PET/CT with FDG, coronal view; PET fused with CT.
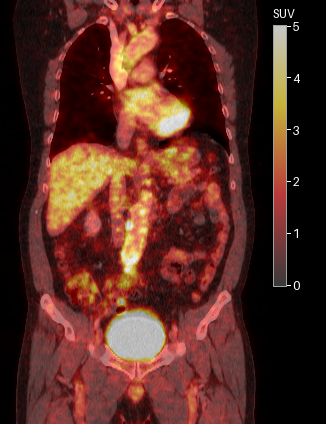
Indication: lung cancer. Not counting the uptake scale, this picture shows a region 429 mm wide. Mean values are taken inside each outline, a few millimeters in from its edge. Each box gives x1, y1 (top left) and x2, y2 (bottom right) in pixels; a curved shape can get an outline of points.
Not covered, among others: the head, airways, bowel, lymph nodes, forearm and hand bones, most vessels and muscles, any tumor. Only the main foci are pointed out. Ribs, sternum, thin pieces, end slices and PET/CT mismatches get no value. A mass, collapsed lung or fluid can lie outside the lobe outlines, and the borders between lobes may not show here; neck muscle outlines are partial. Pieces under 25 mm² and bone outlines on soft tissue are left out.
The plane lies in the middle of the trunk.
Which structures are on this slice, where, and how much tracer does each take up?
| Structure | Location | Uptake |
|---|---|---|
| bladder | x1=107 y1=319 x2=163 y2=361 | peak above the display maximum of SUV 5 |
| right kidney | x1=84 y1=210 x2=100 y2=235 | - |
| liver | x1=46 y1=144 x2=114 y2=235 and x1=123 y1=158 x2=128 y2=170 | mean SUV 3.2 |
| lower lobe of the left lung | x1=190 y1=109 x2=228 y2=153 and x1=160 y1=139 x2=172 y2=147 | mean SUV 0.4, well below the liver |
| lower lobe of the right lung | x1=49 y1=111 x2=114 y2=158 | mean SUV 0.5, well below the liver |
| middle lobe of the right lung | x1=58 y1=81 x2=111 y2=115 | mean SUV 0.6, well below the liver |
| upper lobe of the left lung | x1=158 y1=19 x2=220 y2=115 | mean SUV 0.7, well below the liver |
| upper lobe of the right lung | x1=60 y1=24 x2=110 y2=83 | mean SUV 0.6, well below the liver |
| pancreas | x1=171 y1=171 x2=198 y2=183 | mean SUV 2.4, below the liver |
| stomach with its contents | x1=148 y1=146 x2=199 y2=172 | mean SUV 2.6, below the liver |
| left lobe of the thyroid | x1=132 y1=4 x2=143 y2=14 | - |
| right lobe of the thyroid | x1=125 y1=4 x2=131 y2=14 | - |
| heart muscle | x1=153 y1=96 x2=189 y2=136 | mean SUV 4.5, above the liver |
| left atrium | x1=124 y1=88 x2=163 y2=125 | mean SUV 3.1, similar to the liver |
| right atrium | x1=118 y1=109 x2=135 y2=128 | mean SUV 2.1, below the liver |
| left ventricle | x1=157 y1=103 x2=177 y2=127 | mean SUV 4.3, above the liver |
| aorta | x1=123 y1=189 x2=155 y2=262 and x1=126 y1=30 x2=157 y2=59 | mean SUV 2.6 outside the foci, below the liver |
| left external iliac artery | x1=172 y1=325 x2=177 y2=331 | - |
| right external iliac artery | x1=94 y1=317 x2=100 y2=327 | - |
| left external iliac or femoral vein | x1=168 y1=328 x2=175 y2=340 | - |
| right iliac or femoral vein | x1=96 y1=326 x2=102 y2=342 | - |
| IVC | x1=109 y1=156 x2=125 y2=247 and x1=117 y1=122 x2=135 y2=149 | mean SUV 2.4, below the liver |
| portal or splenic vein | x1=167 y1=180 x2=173 y2=183 | - |
| pulmonary artery | x1=128 y1=62 x2=153 y2=82 | mean SUV 2.3, below the liver |
| left gluteus medius | x1=228 y1=326 x2=231 y2=331 | - |
| left gluteus minimus | x1=211 y1=308 x2=226 y2=339 | - |
| right gluteus minimus | x1=45 y1=315 x2=48 y2=320 | - |
| left iliopsoas muscle | x1=178 y1=295 x2=216 y2=378 | mean SUV 1.0 |
| right iliopsoas muscle | outline 57,302 62,302 71,310 79,311 88,317 93,332 91,339 87,340 80,352 77,353 76,369 72,376 66,380 60,370 60,364 63,356 75,354 74,341 76,334 73,326 56,307 | mean SUV 1.1 |
| left pubis | outline 178,341 184,341 184,354 179,357 176,355 169,363 162,363 159,367 147,372 142,378 138,378 137,362 147,362 159,355 166,343 172,351 | mean SUV 1.7 |
| left iliac bone | outline 223,289 227,291 230,296 229,299 222,304 215,318 206,326 206,333 203,339 197,339 197,326 214,307 | mean SUV 1.6 |
| right pubis | outline 104,343 117,358 135,364 135,370 133,371 135,374 132,378 129,378 129,375 122,370 115,369 111,365 104,365 99,357 104,352 | mean SUV 1.9 |
| right iliac bone | outline 44,293 47,293 53,305 71,326 73,340 67,339 64,326 60,322 56,322 48,311 42,307 40,298 | mean SUV 1.6 |
| right acetabulum and superior pubic ramus | x1=89 y1=341 x2=94 y2=355 | - |
| left clavicle | x1=152 y1=0 x2=163 y2=10 | - |
| right clavicle | x1=104 y1=0 x2=116 y2=8 | - |
| right ribs | x1=96 y1=17 x2=106 y2=23 and x1=78 y1=28 x2=83 y2=33 and x1=65 y1=41 x2=70 y2=48 and x1=59 y1=54 x2=64 y2=59 and x1=56 y1=69 x2=60 y2=78 and x1=56 y1=90 x2=58 y2=100 and x1=54 y1=111 x2=57 y2=119 and x1=48 y1=133 x2=52 y2=142 and x1=46 y1=158 x2=48 y2=166 and x1=43 y1=184 x2=46 y2=190 | - |
| left ribs | x1=166 y1=13 x2=177 y2=18 and x1=188 y1=23 x2=193 y2=27 and x1=201 y1=32 x2=207 y2=38 and x1=209 y1=47 x2=214 y2=53 and x1=213 y1=64 x2=219 y2=70 and x1=218 y1=84 x2=222 y2=93 and x1=222 y1=105 x2=227 y2=117 and x1=225 y1=128 x2=230 y2=138 and x1=229 y1=154 x2=232 y2=162 and x1=231 y1=182 x2=234 y2=188 | - |
Increased uptake in or close to the bladder lies at x1=107 y1=311 x2=163 y2=359; peak above the display maximum of SUV 5.
Focal uptake at the edge of the aorta, at x1=126 y1=221 x2=131 y2=228: peak above the display maximum of SUV 5. Focal uptake at the edge of the aorta, at x1=125 y1=253 x2=136 y2=264: peak above the display maximum of SUV 5. There is a focus of increased uptake at the edge of the aorta (peak above the display maximum of SUV 5), at x1=121 y1=251 x2=123 y2=254.
There is increased uptake outside the named organs at x1=125 y1=268 x2=130 y2=271 and x1=119 y1=298 x2=122 y2=303 (brightest of these: peak above the display maximum of SUV 5).